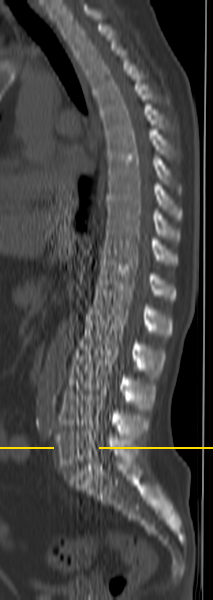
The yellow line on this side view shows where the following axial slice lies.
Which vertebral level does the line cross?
The slice is at L5.
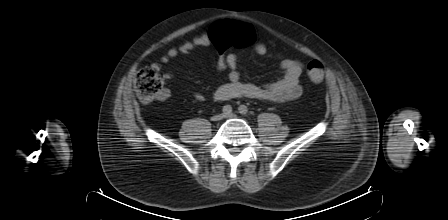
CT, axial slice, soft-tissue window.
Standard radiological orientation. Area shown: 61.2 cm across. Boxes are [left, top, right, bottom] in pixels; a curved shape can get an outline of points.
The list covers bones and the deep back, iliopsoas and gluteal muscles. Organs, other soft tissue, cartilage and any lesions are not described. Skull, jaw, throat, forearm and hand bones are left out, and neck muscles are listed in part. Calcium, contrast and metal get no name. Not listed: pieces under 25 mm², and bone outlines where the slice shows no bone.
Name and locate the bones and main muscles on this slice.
The L5 vertebra is at [207, 119, 255, 177]. Left ilium: outline 322,122 325,123 324,131 295,151 273,176 270,165 277,154. Right ilium at outline 147,129 189,152 197,163 196,172 188,170 176,155 151,141 146,132. Left deep back muscles: [239, 164, 267, 191]. Right deep back muscles: [199, 158, 229, 190]. Right gluteus medius at [165, 151, 176, 159]. Left psoas at [257, 113, 286, 142]. Right psoas at [180, 119, 211, 142].